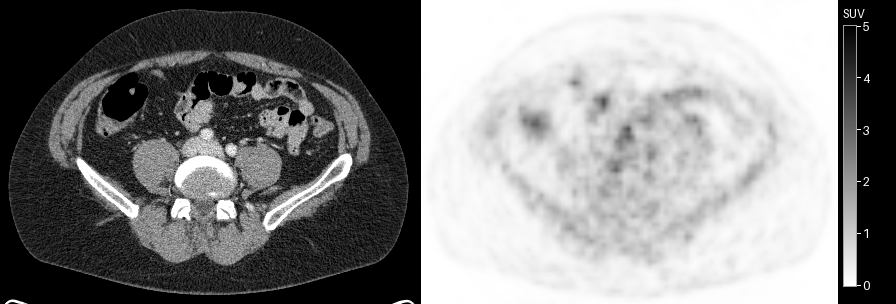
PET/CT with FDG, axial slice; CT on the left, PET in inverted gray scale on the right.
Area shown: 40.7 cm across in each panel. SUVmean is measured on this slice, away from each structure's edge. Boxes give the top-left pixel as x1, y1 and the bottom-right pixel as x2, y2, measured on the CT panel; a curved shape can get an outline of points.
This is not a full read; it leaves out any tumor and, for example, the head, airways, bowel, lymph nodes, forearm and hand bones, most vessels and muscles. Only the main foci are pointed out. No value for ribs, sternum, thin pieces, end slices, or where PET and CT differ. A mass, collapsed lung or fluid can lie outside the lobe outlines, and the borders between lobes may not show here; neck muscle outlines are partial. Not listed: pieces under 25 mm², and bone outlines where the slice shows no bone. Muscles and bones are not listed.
Lower abdomen, at the iliac crests.
The left iliac artery is at x1=225 y1=143 x2=236 y2=156. Right iliac artery: x1=200 y1=128 x2=213 y2=139. Left iliac vein, x1=200 y1=140 x2=224 y2=156, SUVmean 1.4. Right iliac vein, x1=182 y1=137 x2=201 y2=156, SUVmean 1.3.